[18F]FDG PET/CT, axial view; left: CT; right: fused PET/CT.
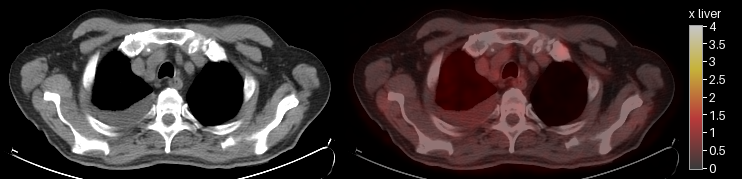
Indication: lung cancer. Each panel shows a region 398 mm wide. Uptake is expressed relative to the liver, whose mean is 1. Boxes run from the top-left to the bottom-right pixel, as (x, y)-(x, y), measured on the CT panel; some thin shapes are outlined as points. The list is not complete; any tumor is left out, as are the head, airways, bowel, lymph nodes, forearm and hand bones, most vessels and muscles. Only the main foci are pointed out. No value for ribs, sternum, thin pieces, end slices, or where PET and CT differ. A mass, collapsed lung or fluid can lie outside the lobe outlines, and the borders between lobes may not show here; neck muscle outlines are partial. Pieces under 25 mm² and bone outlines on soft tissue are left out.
Level of the thoracic inlet.
Outlined structures:
Left upper lobe: (187, 64)-(241, 124); mean uptake 0.2 times the liver's
Right upper lobe: (95, 55)-(150, 108)
Left deep back muscles: (173, 131)-(199, 151); mean uptake 0.4 times the liver's
Right deep back muscles: (136, 131)-(163, 150); mean uptake 0.4 times the liver's
Left clavicle: (188, 40)-(198, 52)
Left scapula: outline (292, 95) (297, 99) (297, 104) (288, 109) (267, 134) (264, 151) (257, 153) (254, 142) (223, 145) (229, 138) (250, 136) (264, 129) (274, 120) (279, 103); mean uptake 0.3 times the liver's
Right scapula: outline (47, 92) (59, 96) (62, 117) (87, 140) (104, 142) (108, 148) (106, 153) (98, 148) (82, 152) (74, 150) (74, 134) (60, 118) (55, 103) (44, 98)
Sternum: (143, 28)-(195, 44)
Vertebrae (parts of two levels): (159, 89)-(180, 100) and outline (160, 100) (179, 104) (181, 121) (194, 128) (193, 131) (183, 128) (175, 133) (167, 152) (165, 138) (157, 130) (147, 127) (156, 122)
Right ribs: (83, 56)-(96, 87) and (145, 106)-(156, 118) and (89, 117)-(114, 135)
Left ribs: (207, 42)-(226, 66) and (243, 77)-(254, 100) and (181, 104)-(201, 128) and (206, 122)-(238, 133)